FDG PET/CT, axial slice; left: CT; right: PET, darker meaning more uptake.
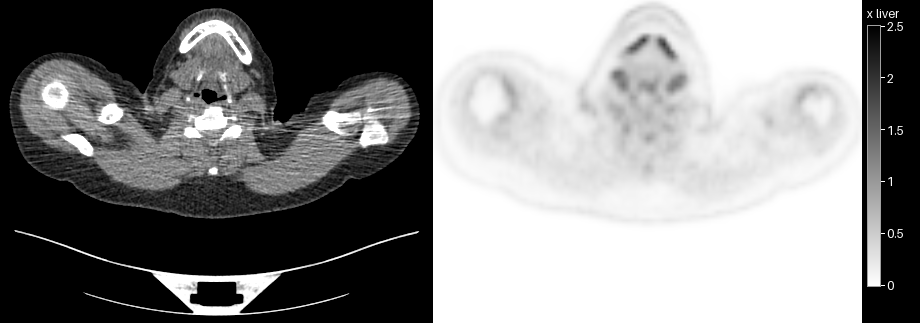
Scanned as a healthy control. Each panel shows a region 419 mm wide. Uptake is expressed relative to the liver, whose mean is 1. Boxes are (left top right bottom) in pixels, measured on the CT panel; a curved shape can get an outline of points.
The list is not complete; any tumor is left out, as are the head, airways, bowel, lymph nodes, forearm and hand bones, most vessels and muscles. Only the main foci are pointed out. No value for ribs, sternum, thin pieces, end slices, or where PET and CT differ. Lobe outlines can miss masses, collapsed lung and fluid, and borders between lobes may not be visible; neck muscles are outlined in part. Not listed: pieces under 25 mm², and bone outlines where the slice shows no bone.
Level of the middle cervical spine.
The left paraspinal muscles (part) are at (221 143 240 169), about 0.4 x liver. The right paraspinal muscles (part) are at (181 143 204 167), about 0.4 x liver. The left clavicle is at (322 112 361 133), about 0.4 x liver. The right clavicle is at (87 105 122 123), about 0.4 x liver. Right humerus, (41 75 72 110), about 0.1 x liver. Left scapula (360 106 386 146): about 0.4 x liver. Right scapula (62 133 92 155): about 0.4 x liver. Cervical vertebrae (parts of two levels), (189 107 235 129) and (224 125 240 135) and (185 128 198 135), about 0.7 x liver.
A focus of increased uptake lies at the level of the middle of the neck, over 4 cm in front of the spine, near the midline, at (197 37 213 50); up to 1.9 x liver. There is a focus of increased uptake at the level of the middle of the neck, over 4 cm in front of the spine (up to 1.9 x liver), at (226 39 239 56).